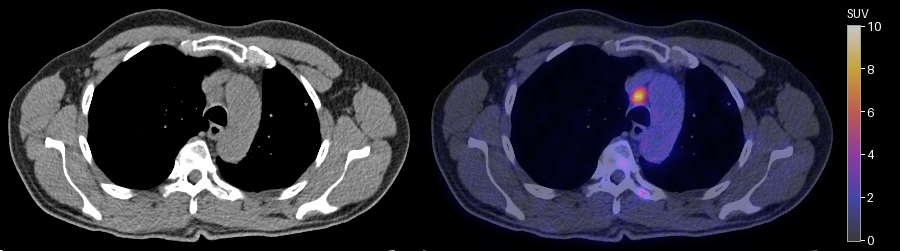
18F-FDG PET/CT, axial slice; CT on the left, PET fused with CT on the right.
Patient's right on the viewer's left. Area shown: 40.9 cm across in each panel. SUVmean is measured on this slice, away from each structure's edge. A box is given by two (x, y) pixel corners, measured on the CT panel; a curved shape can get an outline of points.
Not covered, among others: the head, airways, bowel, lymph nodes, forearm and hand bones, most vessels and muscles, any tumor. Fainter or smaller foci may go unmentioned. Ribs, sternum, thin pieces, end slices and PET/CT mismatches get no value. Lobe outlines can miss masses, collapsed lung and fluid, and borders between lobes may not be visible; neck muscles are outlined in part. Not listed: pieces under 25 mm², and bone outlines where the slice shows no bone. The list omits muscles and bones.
Chest.
Outlined structures:
Left upper lobe: (219, 67)-(318, 190); SUVmean 0.5
Right upper lobe: (88, 45)-(217, 187); SUVmean 0.4
Aorta: (218, 76)-(260, 161); SUVmean 2.1
There is a focus of increased uptake in the chest, left of the midline, next to the aorta and the right upper lobe (peak SUV 9.7 in this picture), at (206, 85)-(223, 105).